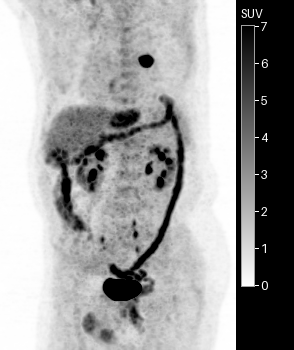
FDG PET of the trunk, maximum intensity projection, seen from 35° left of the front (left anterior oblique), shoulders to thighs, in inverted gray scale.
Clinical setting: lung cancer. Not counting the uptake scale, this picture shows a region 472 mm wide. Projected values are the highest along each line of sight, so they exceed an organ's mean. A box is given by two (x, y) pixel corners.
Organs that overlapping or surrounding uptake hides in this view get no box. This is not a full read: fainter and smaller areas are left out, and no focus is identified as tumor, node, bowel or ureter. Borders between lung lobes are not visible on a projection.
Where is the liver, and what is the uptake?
At (42, 104)-(124, 168); around SUV 3.7 as projected.
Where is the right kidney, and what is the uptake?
At (68, 142)-(111, 203); peak above the display maximum of SUV 7.
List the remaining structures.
Bladder: (101, 262)-(153, 303); peak above the display maximum of SUV 7
Stomach with its contents: (86, 107)-(144, 152); peak above the display maximum of SUV 7
Left kidney: (142, 140)-(182, 201); peak above the display maximum of SUV 7
A focus of increased uptake lies in the left lung field, in or next to the upper lobe of the left lung, at (138, 53)-(153, 67); peak above the display maximum of SUV 7. Increased uptake over the liver covers (47, 146)-(70, 180) (peak above the display maximum of SUV 7). There is a focus of increased uptake in the region below the hip bones, left of the midline (SUV up to 5.4 here), at (100, 328)-(112, 341).
Further increased uptake at (124, 302)-(141, 324) and (83, 313)-(95, 332) (highest among them: peak above the display maximum of SUV 7) lies outside the named organs, though on this projection it may overlap them. There is also increased uptake at (128, 98)-(184, 271), (55, 180)-(86, 231), (70, 143)-(94, 165) and (138, 268)-(148, 281) on this projection (highest among them: peak above the display maximum of SUV 7).